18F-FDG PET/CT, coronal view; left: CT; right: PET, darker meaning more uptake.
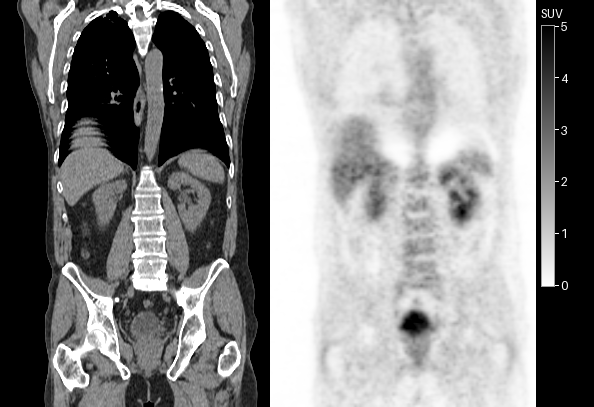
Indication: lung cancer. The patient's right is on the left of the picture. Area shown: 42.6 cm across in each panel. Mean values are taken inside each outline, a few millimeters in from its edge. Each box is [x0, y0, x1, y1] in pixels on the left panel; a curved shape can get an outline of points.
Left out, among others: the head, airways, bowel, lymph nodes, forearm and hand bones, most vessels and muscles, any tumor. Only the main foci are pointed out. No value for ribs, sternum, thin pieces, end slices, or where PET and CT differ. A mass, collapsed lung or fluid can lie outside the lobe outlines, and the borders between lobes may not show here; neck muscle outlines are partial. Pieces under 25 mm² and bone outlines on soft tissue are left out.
The plane lies in the back part of the trunk.
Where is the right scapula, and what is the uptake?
Outline 69,0 73,0 73,8 59,24 56,32 51,64 53,102 50,102 48,97 48,64 54,42 54,17 60,9 66,7; SUVmean 0.7.
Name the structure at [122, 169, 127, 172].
Right adrenal gland.
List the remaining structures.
Left upper lobe: [152, 11, 211, 78]; SUVmean 0.5, well below the liver
Right lower lobe: [58, 62, 138, 168]; SUVmean 0.6, well below the liver
Left ilium, acetabulum and ischium: outline 216,259 224,259 227,265 220,268 220,271 209,283 202,298 201,318 204,324 204,337 189,356 186,367 175,380 170,380 167,376 167,369 173,363 178,352 179,332 184,318 184,309 179,305 181,293 184,287 192,287 193,289 199,287 206,280 209,268; SUVmean 1.0
Urinary bladder: [131, 313, 159, 333]; peak above SUV 5, the top of the scale
Left iliopsoas: [187, 266, 206, 284]; SUVmean 0.6
Left scapula: outline 195,0 200,0 206,8 215,9 217,13 220,33 236,77 233,97 231,95 232,71 223,50 218,30 206,16 198,12 195,7; SUVmean 0.7
Left lower lobe: [159, 62, 228, 166]; SUVmean 0.5, well below the liver
Left gluteus minimus: [202, 293, 218, 338]; SUVmean 0.9
Right upper lobe: [66, 11, 134, 98]; SUVmean 0.4, well below the liver
Right ilium, acetabulum and ischium: outline 66,263 72,263 76,266 81,280 91,291 112,298 111,316 114,331 116,332 118,359 128,369 128,378 125,380 123,380 115,362 108,355 101,352 99,348 102,342 101,336 98,333 90,333 87,325 89,318 87,300 70,278 63,273 62,268; SUVmean 0.9
Left gluteus medius: [210, 268, 241, 338]; SUVmean 0.7
Right femur: [53, 330, 104, 391]; SUVmean 0.6
Spleen: [178, 150, 224, 183]; SUVmean 1.6, below the liver
Sacrum: [132, 278, 166, 290] and [174, 289, 179, 299]; SUVmean 1.7
Left kidney: [167, 171, 210, 230]; SUVmean 2.8, above the liver
Vertebrae (parts of 11 levels): [113, 0, 119, 1] and [126, 0, 148, 8] and [143, 0, 159, 16] and [123, 9, 138, 23] and [132, 19, 151, 38] and [135, 38, 149, 52] and [140, 53, 145, 55] and [143, 165, 148, 168] and [136, 171, 159, 188] and [132, 195, 163, 213] and [131, 216, 164, 235] and [131, 236, 166, 256] and [132, 259, 165, 277]; SUVmean 1.7
Right gluteus minimus: [64, 287, 88, 342]; SUVmean 0.7
Right kidney: [92, 178, 126, 224]; SUVmean 2.5, similar to the liver
Left femur: [218, 341, 239, 376]; SUVmean 0.5
Left gluteus maximus: [217, 392, 226, 406]
Left psoas: [162, 193, 187, 271]; SUVmean 0.8
Aorta: [145, 49, 163, 158]; SUVmean 1.6, below the liver
Liver: [61, 148, 122, 205]; SUVmean 2.3
Right gluteus medius: [51, 276, 73, 346]; SUVmean 0.8
Left ribs: outline 161,2 175,4 176,6 184,9 189,16 185,16 173,8 159,8 159,4 and [151, 19, 155, 23] and [195, 24, 204, 35] and [206, 41, 211, 50] and [209, 56, 216, 67] and [214, 73, 220, 85] and [216, 92, 222, 106] and [220, 113, 225, 127] and [225, 135, 231, 147] and [229, 161, 232, 177] and [226, 195, 230, 207]
Right iliopsoas: outline 128,206 130,206 128,222 131,229 131,248 128,255 128,265 122,275 114,281 112,292 95,292 84,282 82,272 91,278 109,278 107,261 113,247 113,240 117,233 120,218; SUVmean 0.7
Right ribs: outline 115,6 119,6 121,9 121,12 117,12 116,10 113,10 113,9 111,8 110,10 108,10 107,12 102,12 101,14 99,14 98,16 96,16 95,18 93,18 92,20 89,20 88,22 85,22 85,19 86,19 88,15 90,15 91,13 93,12 93,11 101,11 102,9 110,9 111,8 114,8 and [128, 21, 130, 27] and [73, 32, 80, 40] and [66, 47, 73, 57] and [64, 64, 69, 74] and [61, 81, 67, 93] and [61, 99, 67, 112] and [57, 122, 64, 134] and [54, 148, 58, 162] and [57, 182, 61, 190] and [62, 214, 65, 218]
On PET there is increased uptake at [188, 204, 195, 217], in or next to the left kidney (peak above SUV 5, the top of the scale).